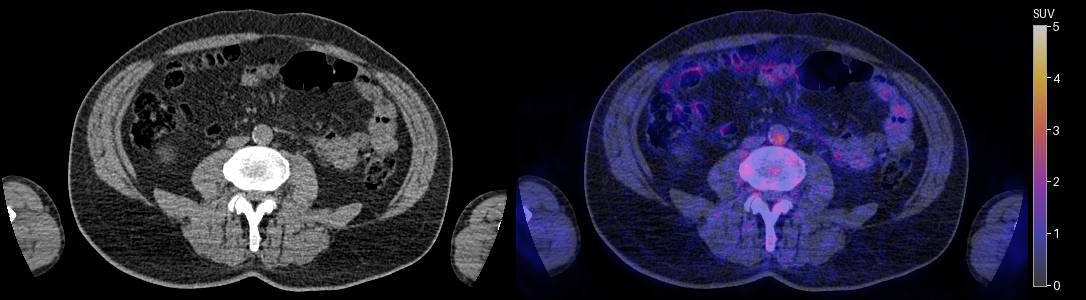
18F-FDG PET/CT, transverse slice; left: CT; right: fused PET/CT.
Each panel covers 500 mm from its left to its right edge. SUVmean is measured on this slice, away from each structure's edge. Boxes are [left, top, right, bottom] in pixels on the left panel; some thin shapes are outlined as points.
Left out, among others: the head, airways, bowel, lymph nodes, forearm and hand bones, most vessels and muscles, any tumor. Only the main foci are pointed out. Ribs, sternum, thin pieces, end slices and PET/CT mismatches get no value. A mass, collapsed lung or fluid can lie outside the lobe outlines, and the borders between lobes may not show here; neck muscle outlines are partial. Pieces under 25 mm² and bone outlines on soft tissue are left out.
Abdomen.
The aorta is at [252, 125, 273, 144], SUVmean about 1.9. Inferior vena cava at [228, 135, 248, 147]. Left deep back muscles [264, 212, 323, 265]: SUVmean about 0.7. Right deep back muscles, [186, 212, 245, 262], SUVmean about 0.8. Left psoas, [291, 155, 316, 204], SUVmean about 0.8. The right psoas is at [194, 152, 225, 194], SUVmean about 0.8. Vertebrae (parts of two levels) [224, 148, 290, 190] and [228, 195, 237, 210] and outline 240,198 250,205 254,214 261,203 271,202 271,211 264,211 256,225 260,237 256,250 252,250 249,244 251,225 248,217 243,211 237,213 235,208: SUVmean about 1.4.